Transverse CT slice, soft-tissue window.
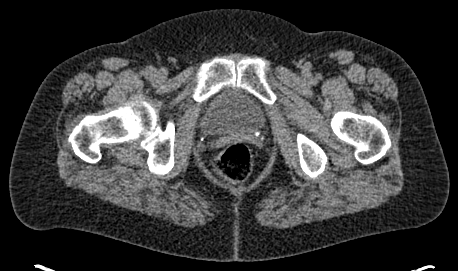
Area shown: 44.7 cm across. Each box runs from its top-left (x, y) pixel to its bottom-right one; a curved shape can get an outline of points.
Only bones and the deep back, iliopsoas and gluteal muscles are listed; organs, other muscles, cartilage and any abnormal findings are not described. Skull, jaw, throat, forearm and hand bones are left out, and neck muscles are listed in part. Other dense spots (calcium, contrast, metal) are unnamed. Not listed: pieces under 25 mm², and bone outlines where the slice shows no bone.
The slice passes through the pelvis.
| Structure | Location |
|---|---|
| left pubic bone | (237, 58) to (275, 105) |
| left ischium | (297, 133) to (326, 177) |
| right pubic bone | (193, 58) to (235, 102) |
| right ischium | (142, 123) to (173, 174) |
| left femur | (330, 110) to (390, 163) |
| right femur | (69, 99) to (157, 162) |
| left gluteus maximus | (260, 164) to (399, 226) |
| right gluteus maximus | (65, 163) to (209, 225) |
| left iliopsoas | (324, 78) to (353, 105) |
| right iliopsoas | (108, 70) to (142, 100) |